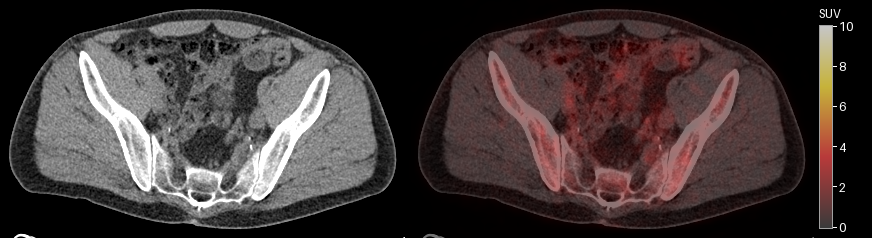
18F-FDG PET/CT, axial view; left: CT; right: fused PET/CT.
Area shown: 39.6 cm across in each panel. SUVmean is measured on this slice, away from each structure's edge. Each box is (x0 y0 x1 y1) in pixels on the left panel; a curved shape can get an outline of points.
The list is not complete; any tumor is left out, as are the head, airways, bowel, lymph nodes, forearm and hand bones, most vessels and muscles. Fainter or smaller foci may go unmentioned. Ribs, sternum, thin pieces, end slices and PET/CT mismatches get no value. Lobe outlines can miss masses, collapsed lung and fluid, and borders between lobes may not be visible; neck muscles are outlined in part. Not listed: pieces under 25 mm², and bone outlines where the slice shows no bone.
The slice passes through the pelvis.
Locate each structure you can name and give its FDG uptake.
[{"structure": "left iliac artery", "location": "(254 107 261 112)"}, {"structure": "right iliac artery", "location": "(157 82 164 93)"}, {"structure": "left iliac vein", "location": "(249 113 264 127)"}, {"structure": "right iliac vein", "location": "(153 96 164 112)"}, {"structure": "right deep back muscles", "location": "(168 196 190 207)"}, {"structure": "left gluteus maximus", "location": "(265 164 370 207)", "uptake": "SUVmean 0.5"}, {"structure": "right gluteus maximus", "location": "outline 39,147 76,154 104,165 147,194 148,200 134,200 107,187 51,175 40,166 37,158", "uptake": "SUVmean 0.4"}, {"structure": "left gluteus medius", "location": "(288 81 370 175)", "uptake": "SUVmean 0.6"}, {"structure": "right gluteus medius", "location": "(37 67 122 164)", "uptake": "SUVmean 0.5"}, {"structure": "left gluteus minimus", "location": "outline 334,76 349,81 335,116 312,135 303,136 322,112", "uptake": "SUVmean 0.7"}, {"structure": "right gluteus minimus", "location": "outline 69,56 75,59 85,95 110,129 92,121 71,100 63,80 63,64", "uptake": "SUVmean 0.6"}, {"structure": "left iliopsoas", "location": "(257 53 324 123)", "uptake": "SUVmean 0.6"}, {"structure": "right iliopsoas", "location": "(86 44 158 113)", "uptake": "SUVmean 0.6"}, {"structure": "left ilium", "location": "outline 323,70 329,71 329,84 318,116 296,139 272,189 264,197 254,200 262,148 277,125 299,106 314,77", "uptake": "SUVmean 1.5"}, {"structure": "right ilium", "location": "outline 82,51 95,64 110,95 138,119 148,136 152,163 147,190 132,178 119,136 111,122 89,100 80,70", "uptake": "SUVmean 1.6"}, {"structure": "sacrum", "location": "outline 153,139 167,156 165,161 170,164 165,165 168,180 174,187 183,186 186,168 190,167 221,173 219,187 223,191 232,190 243,165 258,153 252,193 241,201 217,201 199,210 181,195 160,192 153,184", "uptake": "SUVmean 1.4"}]